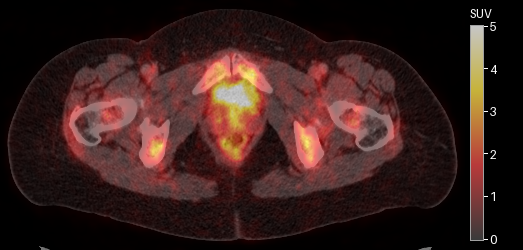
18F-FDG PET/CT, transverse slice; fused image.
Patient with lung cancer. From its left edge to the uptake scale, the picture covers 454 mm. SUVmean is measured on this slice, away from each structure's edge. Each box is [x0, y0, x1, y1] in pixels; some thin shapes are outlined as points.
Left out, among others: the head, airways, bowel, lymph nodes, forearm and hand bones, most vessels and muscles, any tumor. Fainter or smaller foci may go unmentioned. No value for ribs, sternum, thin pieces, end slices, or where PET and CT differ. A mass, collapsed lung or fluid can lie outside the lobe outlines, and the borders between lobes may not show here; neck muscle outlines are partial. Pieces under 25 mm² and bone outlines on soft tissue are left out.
Pelvic level.
| Structure | Location | Uptake |
|---|---|---|
| urinary bladder | [210, 80, 257, 109] | peak over SUV 5, where the scale ends |
| left femoral artery | [320, 63, 327, 73] | - |
| right femoral artery | [142, 65, 149, 73] | - |
| left femoral vein | [309, 66, 317, 75] | - |
| left gluteus maximus | [255, 154, 380, 198] | SUVmean about 0.5 |
| right gluteus maximus | [78, 148, 213, 199] | SUVmean about 0.6 |
| left iliopsoas | [329, 74, 359, 98] | SUVmean about 0.8 |
| right iliopsoas | [109, 72, 139, 91] | SUVmean about 0.5 |
| left ischium | [294, 122, 324, 167] | SUVmean about 2.4 |
| left pubic bone | [232, 56, 271, 91] | SUVmean about 2.6 |
| right ischium | [140, 120, 168, 167] | SUVmean about 2.1 |
| right pubic bone | [192, 56, 230, 93] | SUVmean about 2.4 |
| left femur | [325, 100, 393, 150] | SUVmean about 0.8 |
| right femur | [70, 97, 144, 146] | SUVmean about 0.8 |